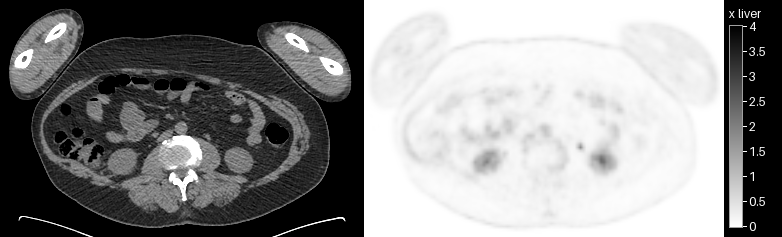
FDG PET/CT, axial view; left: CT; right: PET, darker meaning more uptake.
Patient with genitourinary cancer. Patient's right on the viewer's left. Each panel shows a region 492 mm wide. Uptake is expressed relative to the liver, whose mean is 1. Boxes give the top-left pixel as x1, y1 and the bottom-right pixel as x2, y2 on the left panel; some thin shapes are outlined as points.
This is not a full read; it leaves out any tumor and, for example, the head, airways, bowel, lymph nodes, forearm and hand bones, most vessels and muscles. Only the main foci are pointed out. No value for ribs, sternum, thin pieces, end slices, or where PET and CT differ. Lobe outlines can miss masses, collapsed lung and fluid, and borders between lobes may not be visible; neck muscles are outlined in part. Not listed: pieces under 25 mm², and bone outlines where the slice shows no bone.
Abdominal level.
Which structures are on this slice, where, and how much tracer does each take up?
Structures:
- Left kidney: x1=223 y1=147 x2=252 y2=173; mean uptake 1.3 times the liver's
- Right kidney: x1=107 y1=148 x2=137 y2=175; mean uptake 1.2 times the liver's
- Aorta: x1=174 y1=123 x2=186 y2=135; mean uptake 0.8 times the liver's
- Inferior vena cava: x1=158 y1=130 x2=172 y2=140
- Left deep back muscles: x1=188 y1=178 x2=235 y2=206; mean uptake 0.2 times the liver's
- Right deep back muscles: x1=132 y1=183 x2=179 y2=210; mean uptake 0.2 times the liver's
- Left psoas: x1=200 y1=141 x2=219 y2=169; mean uptake 0.2 times the liver's
- Right psoas: x1=142 y1=149 x2=161 y2=177; mean uptake 0.1 times the liver's
- Vertebrae (parts of two levels): outline 179,136 190,139 196,149 197,155 191,162 189,161 192,158 190,149 183,144 177,144 175,142 174,138 and x1=189 y1=170 x2=197 y2=179 and x1=169 y1=173 x2=174 y2=180 and outline 188,175 190,175 192,179 185,186 186,199 182,200 181,190 179,186 174,183 174,179 178,179 183,182
On PET there is increased uptake at x1=236 y1=157 x2=240 y2=162, in or next to the left kidney (peak uptake 2.3 times the liver's mean).